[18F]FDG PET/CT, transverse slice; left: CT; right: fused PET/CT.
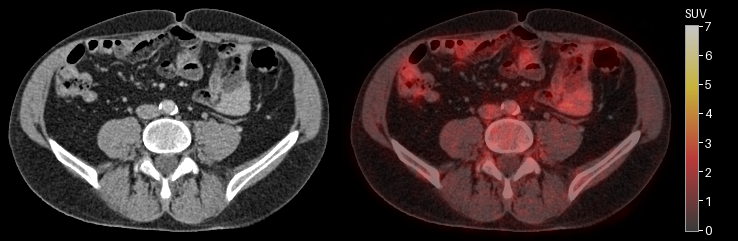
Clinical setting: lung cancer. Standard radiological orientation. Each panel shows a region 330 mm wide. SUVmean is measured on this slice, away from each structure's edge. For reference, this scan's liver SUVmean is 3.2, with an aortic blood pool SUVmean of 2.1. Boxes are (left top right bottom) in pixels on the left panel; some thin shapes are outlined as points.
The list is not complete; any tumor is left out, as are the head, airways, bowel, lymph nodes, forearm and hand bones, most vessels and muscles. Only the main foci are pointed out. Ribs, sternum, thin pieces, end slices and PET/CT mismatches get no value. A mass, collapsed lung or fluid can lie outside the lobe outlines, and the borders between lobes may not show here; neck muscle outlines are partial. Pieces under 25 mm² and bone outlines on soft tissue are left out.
Level of the iliac crests.
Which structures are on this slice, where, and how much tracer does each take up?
On this slice:
Aorta: (161 100 174 113)
Inferior vena cava: (136 104 158 119); SUVmean 1.9, below the liver
Left deep back muscles: (175 178 221 220); SUVmean 0.8
Right deep back muscles: (104 172 158 217); SUVmean 0.7
Left gluteus medius: (253 161 280 182)
Right gluteus medius: (65 167 77 176)
Left psoas: (195 121 237 157); SUVmean 0.9
Right psoas: (99 118 140 156); SUVmean 0.9
Left ilium: outline 292,131 298,131 297,139 288,150 250,177 231,200 227,200 225,192 232,178 269,154; SUVmean 1.1
Right ilium: outline 48,138 94,169 100,186 95,188 74,168 61,162; SUVmean 0.8
Vertebrae (parts of two levels): (142 118 191 153) and (184 158 198 173) and (139 161 158 179) and (173 163 191 179) and (161 178 169 197); SUVmean 1.6